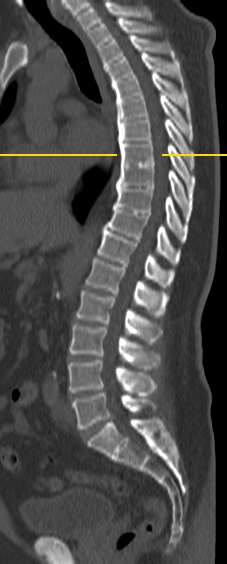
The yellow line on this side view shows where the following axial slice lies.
Level: T8.
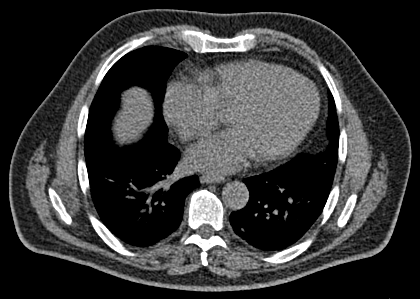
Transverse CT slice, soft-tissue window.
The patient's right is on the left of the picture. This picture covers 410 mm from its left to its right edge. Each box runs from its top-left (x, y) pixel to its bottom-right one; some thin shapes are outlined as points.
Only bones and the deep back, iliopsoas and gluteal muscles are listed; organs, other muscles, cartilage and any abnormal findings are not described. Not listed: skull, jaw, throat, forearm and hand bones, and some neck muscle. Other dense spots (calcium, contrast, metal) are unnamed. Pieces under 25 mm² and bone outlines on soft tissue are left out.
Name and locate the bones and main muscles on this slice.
[{"structure": "part of T7", "location": "(202, 252) to (206, 264)"}, {"structure": "T8 vertebra", "location": "(190, 192) to (223, 230) and (185, 234) to (226, 249)"}, {"structure": "left 5th rib", "location": "(321, 67) to (341, 112)"}, {"structure": "left 6th rib", "location": "(339, 131) to (346, 161)"}, {"structure": "left 7th rib", "location": "(321, 188) to (338, 224)"}, {"structure": "left 8th rib", "location": "outline (305, 242) (309, 242) (309, 244) (300, 253) (286, 261) (274, 263) (264, 259)"}, {"structure": "right 5th rib", "location": "outline (134, 41) (136, 46) (114, 61) (96, 84) (97, 76) (107, 60) (119, 48) (130, 45)"}, {"structure": "right 6th rib", "location": "(77, 107) to (87, 136)"}, {"structure": "right 7th rib", "location": "(79, 162) to (89, 193)"}, {"structure": "right 8th rib", "location": "outline (91, 219) (99, 222) (125, 250) (133, 255) (120, 253) (113, 249) (99, 235)"}, {"structure": "sternum", "location": "(202, 35) to (243, 51)"}, {"structure": "left scapula", "location": "(338, 195) to (355, 226)"}, {"structure": "right scapula", "location": "(49, 190) to (70, 223)"}, {"structure": "left deep back muscles", "location": "(210, 248) to (250, 270)"}, {"structure": "right deep back muscles", "location": "(164, 247) to (198, 267)"}]